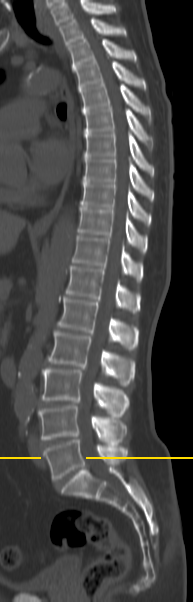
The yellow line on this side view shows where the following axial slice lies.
The line runs through the body of L5.
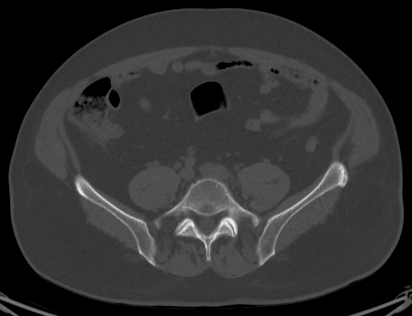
CT, axial slice, bone window.
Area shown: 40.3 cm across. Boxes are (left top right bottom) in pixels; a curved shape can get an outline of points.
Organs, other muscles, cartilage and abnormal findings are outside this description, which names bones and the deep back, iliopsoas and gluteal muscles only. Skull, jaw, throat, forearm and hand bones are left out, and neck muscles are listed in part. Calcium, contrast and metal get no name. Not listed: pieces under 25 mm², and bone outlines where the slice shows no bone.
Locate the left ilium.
Outline 333,161 345,167 346,183 329,190 293,215 280,230 274,253 259,265 256,246 269,218 307,195.
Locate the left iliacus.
At (275 198 293 211).
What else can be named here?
Right ilium: outline 77,175 81,175 113,205 145,223 156,247 153,257 156,266 139,253 134,236 124,224 76,190 74,181
Right gluteus medius: outline 80,200 116,219 130,234 132,245 125,246 92,223 80,209
Sacrum: (252 218 259 226) and (155 221 159 227)
Left psoas: (237 163 285 207)
Left deep back muscles: (215 240 252 275)
L5 vertebra: (164 179 255 218) and outline 222,220 230,226 232,235 220,235 210,244 208,260 205,245 199,238 179,233 190,221 200,234 208,236 215,232
Right iliacus: (117 202 131 211)
Right psoas: (130 167 178 207)
Left gluteus medius: outline 330,191 339,194 332,212 290,245 280,247 278,240 288,223
Right deep back muscles: (162 236 202 274)